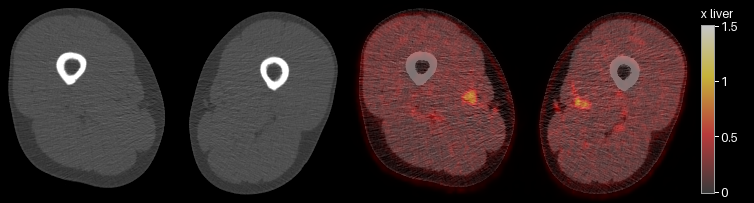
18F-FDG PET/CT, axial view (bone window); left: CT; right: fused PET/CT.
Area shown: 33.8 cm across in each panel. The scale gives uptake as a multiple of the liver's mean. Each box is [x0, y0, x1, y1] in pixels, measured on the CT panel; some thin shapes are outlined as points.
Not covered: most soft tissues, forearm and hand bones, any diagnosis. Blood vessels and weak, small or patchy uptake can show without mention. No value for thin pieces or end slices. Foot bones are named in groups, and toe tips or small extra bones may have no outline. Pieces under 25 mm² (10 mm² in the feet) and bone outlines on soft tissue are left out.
Thigh level.
Outlined structures:
- Left femur: [259, 55, 289, 91]; mean uptake 0.1 times the liver's
- Right femur: [55, 51, 86, 85]; mean uptake 0.1 times the liver's